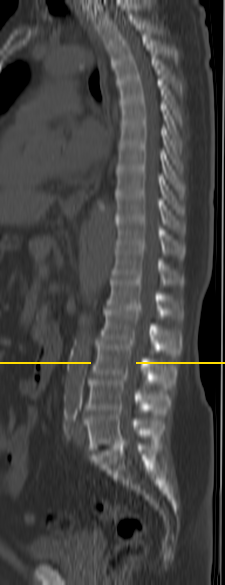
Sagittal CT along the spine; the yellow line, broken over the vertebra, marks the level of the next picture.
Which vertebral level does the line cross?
Level: L3.
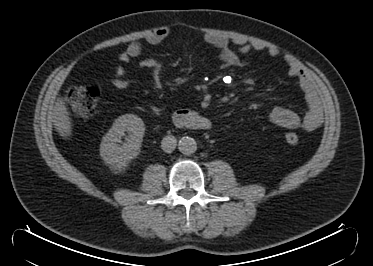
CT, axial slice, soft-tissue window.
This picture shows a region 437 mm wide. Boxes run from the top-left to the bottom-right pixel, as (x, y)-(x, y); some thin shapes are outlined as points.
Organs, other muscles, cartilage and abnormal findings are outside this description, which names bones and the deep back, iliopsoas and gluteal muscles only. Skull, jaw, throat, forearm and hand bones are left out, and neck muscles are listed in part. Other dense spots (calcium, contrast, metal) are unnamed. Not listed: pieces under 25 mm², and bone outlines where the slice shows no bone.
L3 vertebra at outline (186, 160) (199, 167) (206, 193) (228, 199) (210, 200) (204, 206) (197, 201) (192, 202) (188, 208) (187, 220) (187, 209) (182, 203) (170, 206) (162, 202) (147, 202) (161, 199) (168, 194) (172, 168). Left deep back muscles: (193, 200)-(252, 236). Right deep back muscles at (125, 206)-(184, 238). Left psoas at (207, 161)-(234, 192). Right psoas at (143, 165)-(165, 194).